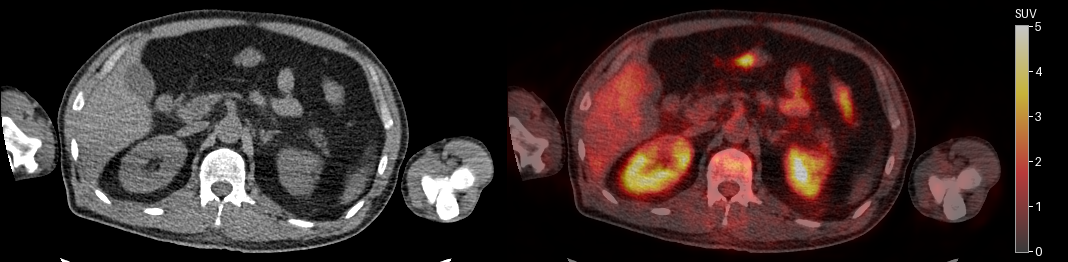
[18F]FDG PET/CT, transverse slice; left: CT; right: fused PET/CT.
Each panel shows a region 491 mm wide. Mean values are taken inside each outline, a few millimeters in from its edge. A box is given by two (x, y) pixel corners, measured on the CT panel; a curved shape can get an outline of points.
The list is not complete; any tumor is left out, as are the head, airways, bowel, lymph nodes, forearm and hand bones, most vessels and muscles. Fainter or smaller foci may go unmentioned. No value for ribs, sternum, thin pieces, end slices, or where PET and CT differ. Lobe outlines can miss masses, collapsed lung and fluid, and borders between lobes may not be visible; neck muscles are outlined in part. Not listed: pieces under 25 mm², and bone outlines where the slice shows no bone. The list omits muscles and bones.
Abdomen.
The left adrenal gland is at (260, 130)-(277, 142). Gallbladder (124, 62)-(154, 99): SUVmean about 1.2. Left kidney (277, 148)-(322, 195): SUVmean about 3.5. Right kidney (120, 134)-(187, 192): SUVmean about 3.1. Liver, (80, 45)-(151, 183), SUVmean about 1.5. Pancreas, (177, 94)-(211, 122) and (308, 128)-(327, 153), SUVmean about 1.0. Spleen: (341, 176)-(365, 203). Aorta (215, 116)-(242, 142): SUVmean about 1.0. The inferior vena cava is at (181, 120)-(207, 135).
On PET there is increased uptake at (287, 157)-(300, 184), in or next to the left kidney (peak over SUV 5, where the scale ends). On PET there is increased uptake at (122, 156)-(137, 175), (131, 172)-(159, 185) and (175, 156)-(179, 163), in or next to the right kidney (brightest of these: peak SUV 4.6 in this picture).